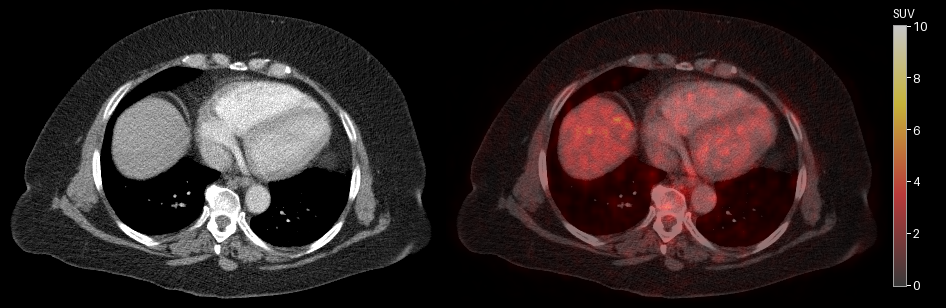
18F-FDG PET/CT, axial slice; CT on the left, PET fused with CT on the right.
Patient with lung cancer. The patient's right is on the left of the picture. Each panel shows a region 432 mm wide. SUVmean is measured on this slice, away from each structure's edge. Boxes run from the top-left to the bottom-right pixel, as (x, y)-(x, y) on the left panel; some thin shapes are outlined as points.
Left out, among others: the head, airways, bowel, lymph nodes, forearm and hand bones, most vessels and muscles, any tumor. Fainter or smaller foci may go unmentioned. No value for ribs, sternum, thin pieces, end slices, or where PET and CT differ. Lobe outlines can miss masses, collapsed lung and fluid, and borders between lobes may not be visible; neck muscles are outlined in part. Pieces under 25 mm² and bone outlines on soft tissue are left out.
Lower chest and upper abdomen.
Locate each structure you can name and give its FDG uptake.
On this slice:
Liver: (112, 97)-(190, 178); SUVmean 2.9
Left lower lobe: (251, 168)-(350, 247); SUVmean 0.9
Right lower lobe: (100, 114)-(218, 235); SUVmean 1.0
Right middle lobe: outline (169, 68) (198, 69) (199, 72) (167, 90) (148, 93) (115, 113) (120, 102) (137, 86)
Myocardium: outline (312, 103) (325, 114) (330, 126) (330, 135) (318, 155) (287, 175) (268, 176) (260, 172) (246, 148) (246, 129) (279, 109); SUVmean 1.7
Right atrium: (195, 103)-(238, 164); SUVmean 1.6
Left ventricle: (252, 116)-(319, 162); SUVmean 2.5
Right ventricle: (215, 82)-(313, 130); SUVmean 1.9
Aorta: (245, 185)-(270, 213); SUVmean 1.9
Inferior vena cava: (200, 149)-(230, 170)
Left deep back muscles: (223, 237)-(259, 259); SUVmean 0.9
Right deep back muscles: (174, 231)-(213, 253); SUVmean 1.0
Vertebrae (parts of three levels): (206, 186)-(239, 229) and (208, 216)-(216, 227) and (208, 225)-(234, 241) and (214, 245)-(219, 253)
Right ribs: (103, 85)-(127, 118) and (94, 153)-(101, 190) and (191, 207)-(209, 229) and (120, 225)-(158, 245)
Left ribs: (340, 113)-(355, 141) and (349, 166)-(359, 199) and outline (241, 212) (244, 214) (244, 220) (252, 232) (270, 249) (256, 244) (245, 234) (238, 222) and (305, 222)-(341, 253)